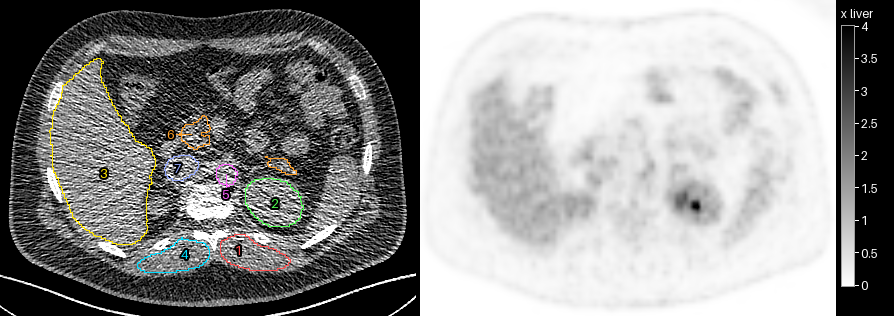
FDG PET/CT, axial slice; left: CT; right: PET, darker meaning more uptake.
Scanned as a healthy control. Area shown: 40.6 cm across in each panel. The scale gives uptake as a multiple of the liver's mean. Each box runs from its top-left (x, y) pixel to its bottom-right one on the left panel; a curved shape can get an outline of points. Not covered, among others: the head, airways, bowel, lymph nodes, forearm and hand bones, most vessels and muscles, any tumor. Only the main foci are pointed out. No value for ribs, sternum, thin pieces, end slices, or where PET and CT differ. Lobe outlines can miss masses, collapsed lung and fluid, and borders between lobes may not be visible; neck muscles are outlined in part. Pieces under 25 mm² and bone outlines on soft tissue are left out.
Abdominal level.
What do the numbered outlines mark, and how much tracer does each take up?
1: left deep back muscles, mean uptake 0.2 times the liver's
2: left kidney, mean uptake 1.6 times the liver's
3: liver, mean uptake on this slice 1.0 times the whole liver's mean
4: right deep back muscles, mean uptake 0.2 times the liver's
5: aorta, mean uptake 0.9 times the liver's
6: pancreas, mean uptake 0.4 times the liver's
7: inferior vena cava, mean uptake 0.9 times the liver's
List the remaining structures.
Left adrenal gland: (247, 165) to (261, 175)
Right adrenal gland: (162, 181) to (178, 190)
Right kidney: (153, 205) to (160, 212)
Spleen: (305, 155) to (358, 233); mean uptake 0.8 times the liver's
Vertebra: (187, 199) to (233, 219) and (195, 231) to (225, 248)
Right ribs: (47, 83) to (60, 110) and (47, 169) to (60, 202) and (155, 239) to (168, 248) and (100, 242) to (125, 256)
Left ribs: (355, 89) to (365, 98) and (363, 145) to (371, 173) and (301, 226) to (334, 248) and (253, 232) to (268, 242)
Increased uptake in or close to the left kidney lies at (256, 191) to (280, 213); peak over 4 x liver, where the scale ends.